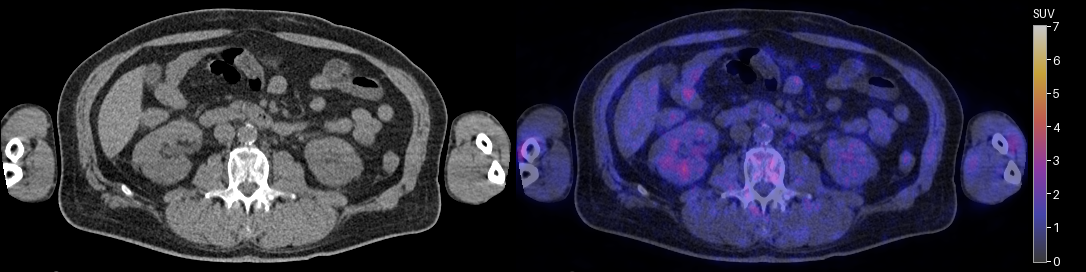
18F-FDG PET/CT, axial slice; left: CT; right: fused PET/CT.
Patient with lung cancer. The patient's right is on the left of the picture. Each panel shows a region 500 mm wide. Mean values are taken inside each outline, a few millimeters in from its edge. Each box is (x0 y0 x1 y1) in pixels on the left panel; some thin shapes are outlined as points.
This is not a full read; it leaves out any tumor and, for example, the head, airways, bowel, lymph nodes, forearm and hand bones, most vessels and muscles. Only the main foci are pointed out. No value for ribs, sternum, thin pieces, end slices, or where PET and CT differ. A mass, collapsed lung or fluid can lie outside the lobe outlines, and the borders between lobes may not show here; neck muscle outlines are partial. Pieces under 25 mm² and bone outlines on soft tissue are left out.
Abdomen.
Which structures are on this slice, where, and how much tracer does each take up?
Anatomy and uptake:
Gallbladder: (144 65 160 84)
Left kidney: (304 137 362 184); SUVmean about 1.4
Right kidney: (132 120 200 184); SUVmean about 1.7
Liver: (98 66 145 157); SUVmean about 1.2
Pancreas: (224 100 250 117)
Aorta: (237 123 256 142); SUVmean about 1.3
Inferior vena cava: (214 123 234 142); SUVmean about 0.6
Left deep back muscles: (254 197 331 245); SUVmean about 0.9
Right deep back muscles: (171 200 242 245); SUVmean about 0.9
Left psoas: (272 152 303 187); SUVmean about 1.0
Right psoas: (194 155 222 188); SUVmean about 1.2
Vertebra: (206 148 280 210); SUVmean about 1.8
Right rib: (123 188 130 193)